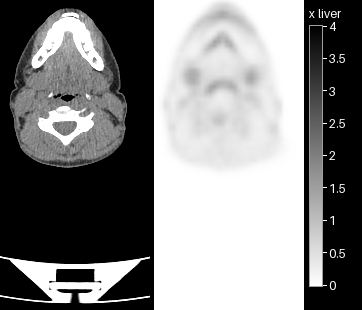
FDG PET/CT, axial slice; CT on the left, PET in inverted gray scale on the right.
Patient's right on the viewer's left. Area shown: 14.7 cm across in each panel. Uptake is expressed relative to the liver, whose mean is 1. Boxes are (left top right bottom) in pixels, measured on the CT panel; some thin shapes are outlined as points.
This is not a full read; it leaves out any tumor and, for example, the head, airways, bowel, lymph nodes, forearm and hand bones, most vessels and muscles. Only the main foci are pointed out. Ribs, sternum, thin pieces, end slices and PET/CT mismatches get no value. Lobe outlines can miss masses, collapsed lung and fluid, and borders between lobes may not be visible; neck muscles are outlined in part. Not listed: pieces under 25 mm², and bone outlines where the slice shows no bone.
Level of the middle cervical spine.
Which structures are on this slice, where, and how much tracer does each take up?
Structures:
- Cervical vertebrae (parts of two levels): (57 107 69 109) and (39 110 92 144)